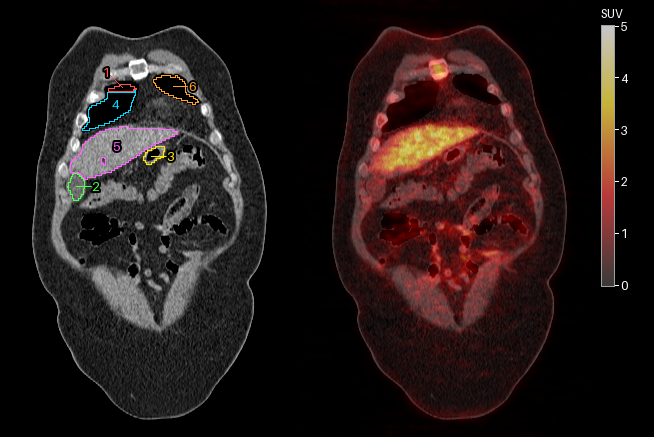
18F-FDG PET/CT, coronal view; CT on the left, PET fused with CT on the right.
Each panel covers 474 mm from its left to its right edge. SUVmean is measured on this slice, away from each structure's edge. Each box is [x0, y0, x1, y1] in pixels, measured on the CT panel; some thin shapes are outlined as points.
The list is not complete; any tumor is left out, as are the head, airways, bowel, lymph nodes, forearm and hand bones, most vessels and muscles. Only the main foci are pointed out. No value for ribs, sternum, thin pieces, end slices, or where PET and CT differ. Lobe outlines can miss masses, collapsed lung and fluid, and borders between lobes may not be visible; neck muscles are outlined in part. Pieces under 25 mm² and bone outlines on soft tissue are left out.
The plane lies in the front part of the trunk.
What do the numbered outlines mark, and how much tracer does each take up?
1: right upper lobe
2: gallbladder, SUVmean about 1.1
3: stomach, SUVmean about 1.2
4: right middle lobe, SUVmean about 0.4
5: liver, SUVmean about 2.8
6: left upper lobe, SUVmean about 0.1
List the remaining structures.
Sternum: [129, 58, 147, 78]
Right ribs: [87, 94, 95, 102] and [76, 114, 86, 125] and [70, 139, 78, 151]
Left rib: [201, 105, 208, 113]